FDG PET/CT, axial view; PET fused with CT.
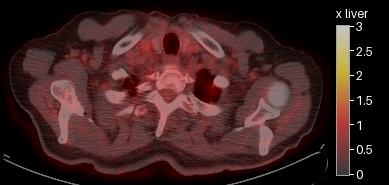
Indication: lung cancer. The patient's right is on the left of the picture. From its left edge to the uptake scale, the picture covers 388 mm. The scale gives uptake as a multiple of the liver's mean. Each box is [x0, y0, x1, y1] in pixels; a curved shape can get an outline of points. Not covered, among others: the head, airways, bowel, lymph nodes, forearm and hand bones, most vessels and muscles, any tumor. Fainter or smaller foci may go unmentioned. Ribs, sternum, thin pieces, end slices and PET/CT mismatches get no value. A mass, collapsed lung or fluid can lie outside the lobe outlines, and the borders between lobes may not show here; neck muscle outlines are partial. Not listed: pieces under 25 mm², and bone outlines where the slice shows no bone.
Level of the thoracic inlet.
The left upper lobe is at [195, 72, 217, 101]. The right upper lobe is at [125, 81, 133, 87]. Left thyroid lobe at [171, 28, 190, 51]. Right thyroid lobe at [152, 29, 166, 53]. The left deep back muscles are at [167, 110, 189, 136], mean uptake 0.4 times the liver's. Right deep back muscles [134, 104, 158, 135]: mean uptake 0.4 times the liver's. The left clavicle is at [193, 31, 223, 57], mean uptake 0.3 times the liver's. Right clavicle: [113, 35, 139, 55]. Left humerus, [263, 82, 287, 110], mean uptake 0.2 times the liver's. The left scapula is at [244, 98, 279, 154], mean uptake 0.4 times the liver's. The right scapula is at [51, 79, 84, 142], mean uptake 0.5 times the liver's. Vertebrae (parts of three levels), [156, 70, 184, 90] and outline 153,91 157,91 162,101 168,105 179,95 183,95 195,113 181,107 173,109 166,116 161,133 157,136 161,114 154,103 144,99 and [135, 106, 142, 114], mean uptake 0.7 times the liver's. The right ribs are at [112, 69, 127, 79] and [147, 75, 154, 79] and [137, 82, 149, 91] and [106, 91, 126, 103] and [122, 108, 131, 113]. The left ribs are at [213, 76, 227, 87] and outline 189,93 197,101 215,106 219,108 219,111 211,115 203,114 197,110 190,100.